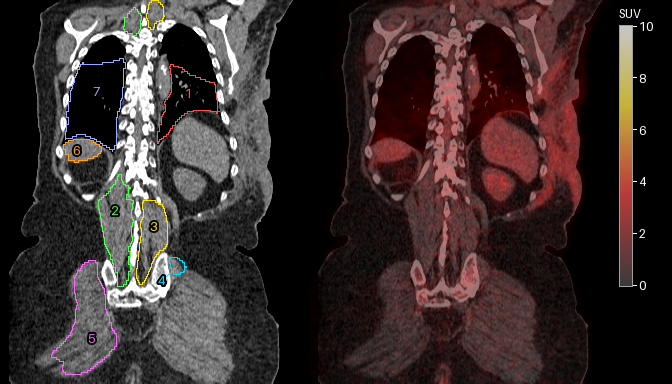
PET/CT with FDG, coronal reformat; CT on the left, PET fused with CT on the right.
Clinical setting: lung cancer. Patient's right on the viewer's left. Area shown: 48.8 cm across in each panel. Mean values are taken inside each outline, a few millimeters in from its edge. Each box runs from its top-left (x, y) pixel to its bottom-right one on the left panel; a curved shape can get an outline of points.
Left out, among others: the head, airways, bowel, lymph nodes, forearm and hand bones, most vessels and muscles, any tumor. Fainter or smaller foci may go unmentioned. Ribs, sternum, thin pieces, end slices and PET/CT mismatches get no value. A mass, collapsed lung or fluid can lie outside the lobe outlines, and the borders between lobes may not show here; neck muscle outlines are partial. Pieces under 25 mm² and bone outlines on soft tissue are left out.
The plane lies in the back part of the trunk.
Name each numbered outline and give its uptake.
1: left lower lobe, SUVmean 1.3
2: right deep back muscles, SUVmean 0.8
3: left deep back muscles, SUVmean 1.0
4: left gluteus medius, SUVmean 0.9
5: right gluteus maximus, SUVmean 0.6
6: liver, SUVmean 2.4
7: right lower lobe, SUVmean 0.9
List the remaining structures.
Left kidney: (173, 167) to (205, 199); SUVmean 2.4
Left upper lobe: (159, 24) to (216, 83); SUVmean 0.8
Right upper lobe: (82, 36) to (123, 63); SUVmean 0.6
Spleen: (171, 116) to (229, 183); SUVmean 2.1
Aorta: (157, 56) to (170, 98); SUVmean 1.6
Left gluteus maximus: (152, 272) to (229, 383); SUVmean 0.7
Left ilium: (151, 253) to (169, 297); SUVmean 1.9
Right ilium: (101, 258) to (116, 284); SUVmean 1.5
Sacrum: (107, 277) to (161, 306); SUVmean 1.4
Left scapula: outline (224, 13) (226, 20) (223, 31) (230, 50) (234, 54) (237, 66) (231, 79) (232, 89) (230, 93) (228, 91) (228, 82) (231, 76) (231, 66) (223, 32) (219, 27) (210, 23) (210, 21) (222, 17) and (227, 0) to (242, 3); SUVmean 1.5
Right scapula: outline (65, 21) (69, 21) (76, 32) (84, 32) (94, 24) (90, 33) (81, 39) (72, 61) (70, 61) (70, 58) (74, 50) (73, 47) (76, 46) (76, 37) (66, 31); SUVmean 1.1
Vertebrae (parts of 17 levels): (141, 6) to (144, 12) and (142, 19) to (145, 25) and (157, 21) to (162, 31) and (139, 28) to (151, 36) and (126, 34) to (156, 48) and (132, 49) to (139, 57) and (146, 49) to (149, 59) and (131, 64) to (136, 78) and (141, 66) to (147, 80) and (129, 81) to (148, 93) and (129, 94) to (149, 108) and (131, 109) to (134, 117) and (142, 109) to (148, 119) and (127, 122) to (133, 132) and (143, 124) to (147, 134) and (124, 135) to (133, 151) and (141, 139) to (147, 149) and (124, 152) to (147, 177) and (143, 170) to (156, 184) and (126, 172) to (128, 181) and (132, 182) to (142, 196) and (145, 193) to (147, 198) and (157, 197) to (159, 201) and (134, 202) to (140, 216) and (134, 221) to (137, 235) and (131, 236) to (137, 252) and (129, 253) to (135, 265); SUVmean 1.6
Right ribs: (112, 32) to (126, 40) and (89, 34) to (105, 42) and (126, 45) to (131, 53) and (79, 49) to (86, 57) and (127, 60) to (132, 70) and (72, 62) to (78, 70) and (66, 75) to (73, 87) and (126, 75) to (130, 83) and (124, 88) to (130, 100) and (63, 94) to (67, 108) and (121, 103) to (128, 113) and (61, 116) to (64, 130) and (119, 120) to (126, 128) and (117, 140) to (123, 147) and (56, 146) to (62, 156) and (110, 161) to (119, 179) and (63, 174) to (69, 183) and (82, 195) to (93, 199)
Left ribs: (164, 21) to (175, 29) and (193, 26) to (205, 36) and (157, 34) to (161, 40) and (207, 43) to (214, 53) and (151, 49) to (156, 57) and (212, 58) to (219, 68) and (148, 62) to (151, 70) and (216, 73) to (222, 85) and (148, 77) to (151, 83) and (217, 92) to (222, 102) and (150, 94) to (151, 98) and (149, 103) to (153, 113) and (221, 112) to (228, 123) and (148, 122) to (153, 130) and (230, 137) to (236, 149) and (149, 142) to (153, 149) and (149, 157) to (154, 166) and (231, 165) to (236, 175) and (220, 191) to (225, 199)